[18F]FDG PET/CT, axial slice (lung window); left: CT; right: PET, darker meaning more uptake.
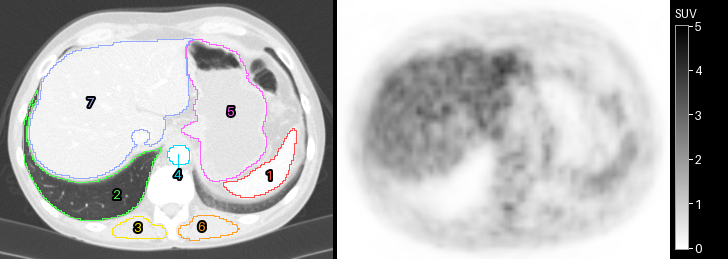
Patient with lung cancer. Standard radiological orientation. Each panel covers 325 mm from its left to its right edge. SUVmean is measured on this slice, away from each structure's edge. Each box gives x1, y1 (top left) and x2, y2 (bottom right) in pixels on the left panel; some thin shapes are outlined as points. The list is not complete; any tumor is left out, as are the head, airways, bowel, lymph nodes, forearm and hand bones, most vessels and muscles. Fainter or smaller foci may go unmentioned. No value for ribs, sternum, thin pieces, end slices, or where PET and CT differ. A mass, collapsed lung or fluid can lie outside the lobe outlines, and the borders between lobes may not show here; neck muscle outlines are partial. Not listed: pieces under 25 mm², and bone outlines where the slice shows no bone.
Lower chest and upper abdomen.
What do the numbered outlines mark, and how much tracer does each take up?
1: spleen, SUVmean 1.5
2: right lower lobe, SUVmean 0.3
3: right deep back muscles, SUVmean 0.8
4: aorta, SUVmean 1.7
5: stomach, SUVmean 0.7
6: left deep back muscles, SUVmean 0.8
7: liver, SUVmean 2.2
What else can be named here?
Left lower lobe: outline 303,161 296,184 273,206 257,212 238,214 207,206 193,183 192,171 196,170 203,186 213,195 227,201 257,201 279,191 294,177 and x1=266 y1=48 x2=299 y2=98 and x1=304 y1=130 x2=306 y2=146 and x1=303 y1=115 x2=306 y2=127
Inferior vena cava: x1=132 y1=130 x2=148 y2=143
Vertebrae (parts of two levels): x1=149 y1=167 x2=192 y2=203 and x1=178 y1=207 x2=188 y2=217 and x1=155 y1=210 x2=163 y2=220 and x1=157 y1=216 x2=185 y2=238
Right ribs: x1=36 y1=56 x2=54 y2=77 and x1=18 y1=105 x2=26 y2=121 and x1=16 y1=148 x2=23 y2=166 and x1=41 y1=201 x2=57 y2=217 and x1=87 y1=224 x2=103 y2=231
Left ribs: x1=278 y1=50 x2=293 y2=67 and x1=301 y1=95 x2=308 y2=112 and x1=307 y1=139 x2=313 y2=160 and x1=284 y1=187 x2=297 y2=203 and x1=238 y1=216 x2=257 y2=223